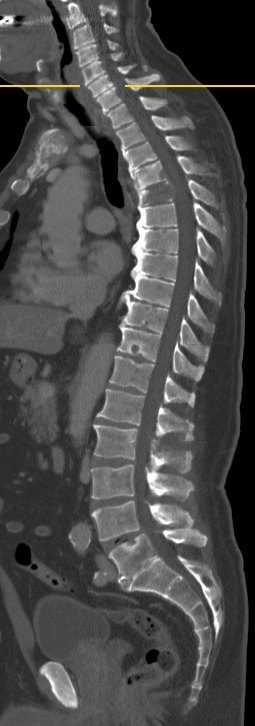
Sagittal CT along the spine; the yellow line, broken over the vertebra, marks the level of the next picture.
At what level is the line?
The line runs through the body of C6.
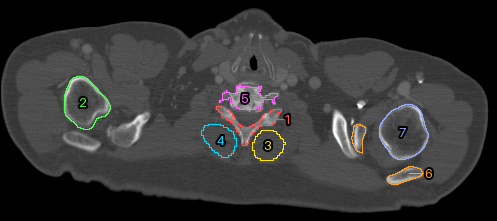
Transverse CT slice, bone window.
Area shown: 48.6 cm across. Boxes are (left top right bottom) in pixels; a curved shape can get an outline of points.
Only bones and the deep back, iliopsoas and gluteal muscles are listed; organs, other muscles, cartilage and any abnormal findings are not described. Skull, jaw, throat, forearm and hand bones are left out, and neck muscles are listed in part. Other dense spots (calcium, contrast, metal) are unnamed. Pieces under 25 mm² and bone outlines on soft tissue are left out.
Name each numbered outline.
1: C7
2: right humerus
3: left paraspinal muscles (part)
4: right paraspinal muscles (part)
5: C6
6: left scapula
7: left humerus
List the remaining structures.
Left clavicle: (333 111 362 159)
Right clavicle: (107 112 149 146)
Right scapula: (64 128 99 152)